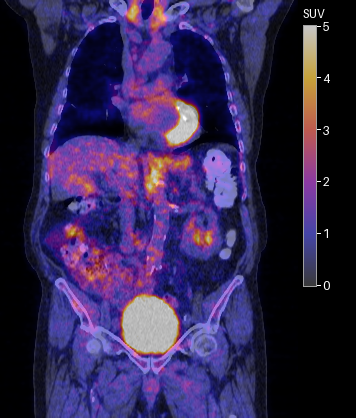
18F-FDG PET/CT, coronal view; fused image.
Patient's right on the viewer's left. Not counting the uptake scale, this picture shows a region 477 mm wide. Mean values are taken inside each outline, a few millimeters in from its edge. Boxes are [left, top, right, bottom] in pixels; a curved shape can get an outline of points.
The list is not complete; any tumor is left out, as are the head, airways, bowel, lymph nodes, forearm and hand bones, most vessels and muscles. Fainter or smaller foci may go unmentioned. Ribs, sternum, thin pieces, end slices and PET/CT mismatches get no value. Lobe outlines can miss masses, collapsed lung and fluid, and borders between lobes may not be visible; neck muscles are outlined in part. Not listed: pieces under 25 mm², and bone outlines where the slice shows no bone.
The plane lies in the middle of the trunk.
The left adrenal gland is at [173, 189, 178, 196]. The urinary bladder is at [122, 304, 178, 353], peak above SUV 5, the top of the scale. Left kidney at [181, 208, 221, 258]. The liver is at [49, 137, 137, 201], SUVmean 1.9. Left lower lobe at outline 215,129 216,131 219,129 218,132 222,137 235,135 237,147 228,141 218,140 194,143 204,135 212,133 and [175, 144, 191, 153] and [222, 112, 225, 117]. The right lower lobe is at outline 78,127 92,127 107,133 122,131 122,134 114,138 107,138 101,134 79,134 78,136 67,138 62,143 58,143 52,151 49,151 54,137. Right middle lobe [54, 101, 122, 136]: SUVmean 0.6, well below the liver. Left upper lobe, [171, 30, 235, 136], SUVmean 0.5, well below the liver. The right upper lobe is at [67, 24, 122, 102], SUVmean 0.4, well below the liver. The pancreas is at [117, 199, 133, 231] and [191, 184, 205, 200], SUVmean 1.4, below the liver. The stomach is at [167, 156, 191, 171], SUVmean 2.9, above the liver. Left thyroid lobe outline 162,0 166,0 166,5 162,6 160,10 158,10 153,15 152,23 147,27 147,19 149,18 154,6 160,4: overlapped by the focus. The right thyroid lobe is at [129, 0, 146, 27], no mean, as the focus overlaps it. Myocardium [170, 109, 200, 147]: above SUV 5, the top of the scale. The left atrium is at [129, 97, 178, 140], SUVmean 1.9, similar to the liver. Right atrium: [136, 137, 141, 141]. Left ventricle, [170, 114, 186, 141], above SUV 5, the top of the scale. Aorta, [147, 172, 169, 261] and [137, 41, 169, 72], SUVmean 1.7 outside the focus, similar to the liver. Left common iliac artery: [154, 261, 160, 269]. The left external iliac artery is at [184, 313, 190, 320]. The right common iliac artery is at [145, 262, 153, 275]. The right external iliac artery is at [112, 317, 115, 321]. Left external iliac or femoral vein: [183, 321, 188, 327]. Right external iliac vein at [112, 319, 118, 331]. The inferior vena cava is at [123, 139, 144, 160], SUVmean 1.4, below the liver. Portal and splenic vein outline 105,169 111,169 118,183 121,186 128,187 132,194 122,194 109,186: SUVmean 1.6, below the liver. Pulmonary artery [131, 75, 170, 96]: SUVmean 1.8, similar to the liver. Left gluteus medius, [236, 291, 248, 331], SUVmean 0.9. The right gluteus medius is at [48, 300, 60, 335], SUVmean 1.0. The left gluteus minimus is at [223, 292, 240, 336], SUVmean 0.7. Right gluteus minimus [58, 291, 73, 331]: SUVmean 1.0. Left iliopsoas, [191, 279, 231, 321] and [211, 345, 227, 376], SUVmean 0.9. The right iliopsoas is at outline 70,287 78,289 98,306 105,302 109,321 107,327 101,327 93,323 89,313 81,305 81,302 and [75, 354, 92, 378], SUVmean 1.2. Left ilium, acetabulum and pubic bone outline 236,276 241,276 242,280 230,292 225,305 219,313 218,325 215,331 205,331 199,337 195,350 190,353 183,353 178,350 173,351 168,361 160,367 157,374 154,374 151,358 158,358 168,351 194,324 207,322 213,307: SUVmean 1.2. Right ilium, acetabulum and pubic bone outline 58,277 63,277 69,290 85,309 93,328 100,326 108,330 114,336 119,337 139,356 147,358 149,366 146,372 142,372 142,369 129,359 127,353 108,353 103,350 99,338 96,338 90,331 81,329 79,315 75,312 65,292 59,290 55,284: SUVmean 1.4. The left clavicle is at [156, 2, 188, 21], SUVmean 0.8. Right clavicle, [109, 0, 126, 16], SUVmean 0.9. Left femur [195, 334, 216, 357] and [229, 412, 235, 417]: SUVmean 0.7. Right femur at [85, 337, 100, 355]. The left humerus is at [236, 0, 252, 10], SUVmean 0.5. Right ribs: [100, 17, 115, 23] and [85, 26, 92, 35] and [71, 49, 76, 55] and [65, 67, 69, 76] and [63, 88, 66, 96] and [58, 105, 62, 113] and [51, 124, 56, 134] and [44, 146, 48, 156] and [45, 172, 48, 179]. The left ribs are at [179, 22, 194, 31] and [205, 36, 212, 44] and [219, 56, 224, 63] and [224, 73, 228, 81] and [227, 92, 231, 100] and [229, 107, 235, 115] and [234, 122, 240, 132] and [238, 141, 243, 151] and [241, 161, 244, 170] and [241, 189, 245, 200].
On PET there is increased uptake at [122, 296, 177, 351], in or next to the urinary bladder (peak above SUV 5, the top of the scale). On PET there is increased uptake at [195, 234, 198, 241] and [205, 236, 209, 243], in or next to the left kidney (highest among them: peak SUV 4.8 in this picture).
There is a focus of increased uptake at the edge of the aorta (peak above SUV 5, the top of the scale), at [147, 169, 159, 188]. There is a focus of increased uptake at the edge of the right thyroid lobe (peak SUV 4.8 in this picture), at [126, 0, 138, 21]. There is a focus of increased uptake at the edge of the left thyroid lobe (peak SUV 4.3 in this picture), at [153, 6, 162, 18]. A focus of increased uptake lies in the lower neck or upper chest, near the midline, next to the left thyroid lobe and the left clavicle, at [151, 19, 162, 29]; peak SUV 3.5 in this picture. There is a focus of increased uptake in the lower neck, near the midline, next to the left thyroid lobe (peak SUV 3.4 in this picture), at [154, 0, 158, 3].
There is also increased uptake at [70, 231, 73, 233] (peak SUV 4.2 in this picture), outside the named organs.